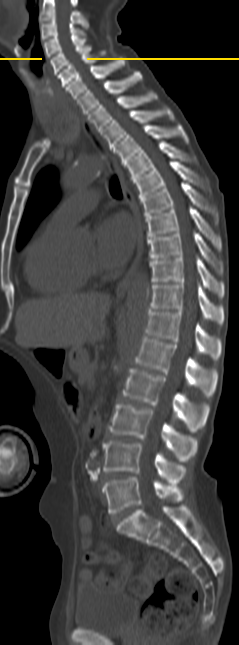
Sagittal CT along the spine; the yellow line, broken over the vertebra, marks the level of the next picture.
Level: C5.
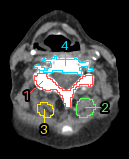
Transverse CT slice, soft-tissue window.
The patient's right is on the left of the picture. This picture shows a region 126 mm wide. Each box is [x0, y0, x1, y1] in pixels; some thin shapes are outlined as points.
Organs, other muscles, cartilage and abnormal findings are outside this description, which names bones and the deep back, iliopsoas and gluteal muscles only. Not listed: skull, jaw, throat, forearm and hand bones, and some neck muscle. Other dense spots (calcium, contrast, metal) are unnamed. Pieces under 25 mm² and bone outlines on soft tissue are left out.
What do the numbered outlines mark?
1: C6
2: left paraspinal muscles (part)
3: right paraspinal muscles (part)
4: C5